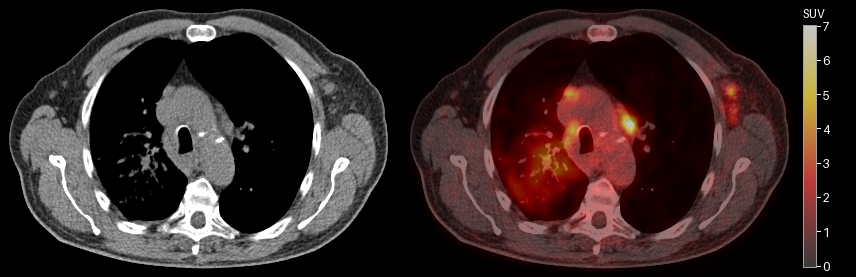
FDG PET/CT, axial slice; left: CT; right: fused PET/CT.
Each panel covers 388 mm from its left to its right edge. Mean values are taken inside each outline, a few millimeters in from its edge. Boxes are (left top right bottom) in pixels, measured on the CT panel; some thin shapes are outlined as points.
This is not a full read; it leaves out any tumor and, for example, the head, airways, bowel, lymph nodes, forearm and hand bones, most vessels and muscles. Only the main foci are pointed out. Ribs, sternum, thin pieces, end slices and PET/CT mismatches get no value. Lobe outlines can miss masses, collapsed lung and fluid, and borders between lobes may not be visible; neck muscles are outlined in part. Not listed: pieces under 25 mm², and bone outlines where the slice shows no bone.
Chest.
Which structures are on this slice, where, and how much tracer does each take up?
Structures:
- Left lower lobe: (220 163 299 232); SUVmean about 0.4
- Right lower lobe: outline 184,185 182,196 172,212 163,218 139,219 167,193
- Left upper lobe: (186 34 311 179); SUVmean about 0.4
- Right upper lobe: (90 40 186 219); SUVmean about 0.8
- Aorta: (173 87 234 186); SUVmean about 1.6
- Left deep back muscles: (201 237 231 255); SUVmean about 0.8
- Right deep back muscles: (155 234 191 253); SUVmean about 0.7
- Left scapula: outline 342,157 347,159 348,163 335,175 333,190 326,203 305,225 298,227 318,209 328,195 334,164
- Right scapula: outline 52,155 59,155 64,159 66,188 80,210 91,218 99,230 98,233 94,232 89,220 75,207 66,194 61,171 49,159
- Sternum: (187 25 215 40)
- Vertebrae (parts of two levels): (185 179 217 201) and outline 187,202 210,207 210,220 233,237 208,234 194,240 181,232 165,234 165,228 185,217 and (191 245 198 254); SUVmean about 1.3
- Right ribs: (83 77 102 127) and (84 150 92 176) and (96 193 109 210) and (172 204 183 218) and (118 222 145 233)
- Left ribs: (287 58 313 96) and (314 123 319 155) and (300 173 311 196) and (213 207 227 227) and (252 219 289 238)
Focal uptake in the chest, left of the midline, next to the left upper lobe and the aorta, at (217 109 236 135): peak SUV 6.9 in this picture. An area of increased uptake lies in the chest, right of the midline, next to the right upper lobe, covering (129 121 178 184); peak SUV 4.6 in this picture. A focus of increased uptake lies in the chest, right of the midline, next to the right upper lobe and the aorta, at (162 88 172 100); peak SUV 4.5 in this picture. There is a focus of increased uptake in the chest, left of the midline (peak SUV 4.2 in this picture), at (326 87 334 97). There is a focus of increased uptake in the right lung field, in or next to the right upper lobe (peak SUV 3.0 in this picture), at (112 184 120 194).